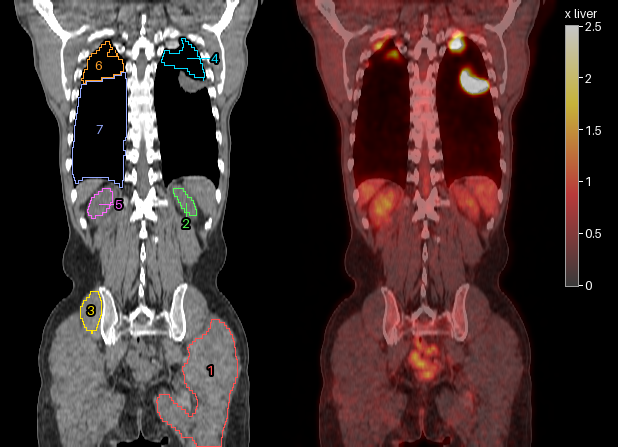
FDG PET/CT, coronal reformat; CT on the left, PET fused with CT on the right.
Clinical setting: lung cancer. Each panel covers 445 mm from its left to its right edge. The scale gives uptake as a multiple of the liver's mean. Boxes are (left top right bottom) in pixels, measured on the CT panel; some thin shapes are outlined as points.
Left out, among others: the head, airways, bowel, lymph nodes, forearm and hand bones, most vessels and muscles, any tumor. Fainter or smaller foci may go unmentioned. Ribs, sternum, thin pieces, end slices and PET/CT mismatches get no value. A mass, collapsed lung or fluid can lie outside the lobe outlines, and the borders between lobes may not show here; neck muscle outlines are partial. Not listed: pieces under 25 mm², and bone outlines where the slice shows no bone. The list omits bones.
The plane lies in the back part of the trunk.
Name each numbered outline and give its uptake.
1: left gluteus maximus, mean uptake 0.3 times the liver's
2: left kidney
3: right gluteus medius, mean uptake 0.3 times the liver's
4: left upper lobe, mean uptake 0.3 times the liver's
5: right kidney, mean uptake 1.2 times the liver's
6: right upper lobe, mean uptake 0.3 times the liver's
7: right lower lobe, mean uptake 0.3 times the liver's
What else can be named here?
Liver: (78 178 100 202); mean uptake on this slice 1.0 times the whole liver's mean
Left lower lobe: (154 63 218 183); mean uptake 0.3 times the liver's
Spleen: (184 178 213 212); mean uptake 0.9 times the liver's
Left deep back muscles: (146 213 182 305) and (146 9 164 37); mean uptake 0.3 times the liver's
Right deep back muscles: (102 219 139 308) and (119 9 139 43); mean uptake 0.3 times the liver's
Right gluteus maximus: (50 316 121 446); mean uptake 0.3 times the liver's
Left gluteus medius: (184 288 207 333); mean uptake 0.3 times the liver's
A focus of increased uptake lies in the left lung field, in or next to the left lower lobe, at (178 69 207 93); peak above 2.5 times the liver's mean, the top of the scale. Focal uptake in the chest, left of the midline, next to the left upper lobe and a left rib, at (167 31 183 52): peak above 2.5 times the liver's mean, the top of the scale. Focal uptake in the right lung field, in or next to the right upper lobe, at (107 50 115 55): peak uptake 2.0 times the liver's mean. A focus of increased uptake lies in the chest, right of the midline, next to the right upper lobe and a right rib, at (94 41 99 49); peak uptake 1.8 times the liver's mean.